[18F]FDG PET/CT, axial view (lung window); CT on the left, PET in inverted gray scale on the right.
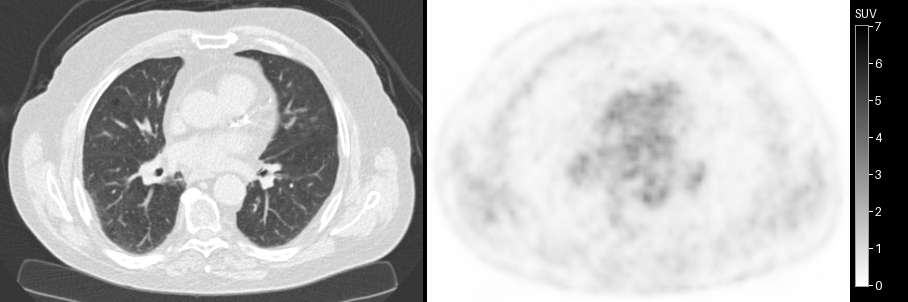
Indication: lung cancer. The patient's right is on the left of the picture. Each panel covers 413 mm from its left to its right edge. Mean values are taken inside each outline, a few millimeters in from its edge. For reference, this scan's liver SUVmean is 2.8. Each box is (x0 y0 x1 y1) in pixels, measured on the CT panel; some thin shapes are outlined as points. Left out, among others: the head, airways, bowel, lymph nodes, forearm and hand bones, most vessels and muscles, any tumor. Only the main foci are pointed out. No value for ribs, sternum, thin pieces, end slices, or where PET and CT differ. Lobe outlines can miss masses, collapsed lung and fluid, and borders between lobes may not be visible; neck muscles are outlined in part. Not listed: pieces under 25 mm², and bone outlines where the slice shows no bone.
Chest.
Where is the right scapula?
Outline 49,171 70,219 63,215 58,203 48,191 47,173.
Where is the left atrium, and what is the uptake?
At (180 135 239 166); SUVmean about 2.1, below the liver.
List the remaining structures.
Right ribs: outline 114,72 116,72 113,78 94,102 85,125 78,131 81,115 89,98 101,82 and (74 179 90 225) and (108 252 163 268)
Right upper lobe: (162 56 182 65)
Right lower lobe: (83 155 185 254); SUVmean about 0.4, well below the liver
Right deep back muscles: (168 252 201 272); SUVmean about 0.8
Left lower lobe: (237 138 338 248); SUVmean about 0.4, well below the liver
Left scapula: outline 371,192 379,194 377,203 362,212 350,225 336,233 332,233 334,229 345,226 358,215
Left deep back muscles: (212 252 250 271); SUVmean about 0.7
Right middle lobe: (83 59 182 160); SUVmean about 0.4, well below the liver
Left upper lobe: (235 50 338 161); SUVmean about 0.4, well below the liver
Vertebrae (parts of two levels): (185 195 219 232) and (175 238 230 255) and (205 266 210 271); SUVmean about 0.8
Sternum: (194 34 231 48)
Junction of the right ventricular outflow tract and the main pulmonary artery: (215 73 254 114); SUVmean about 1.4, below the liver
Aorta: (182 90 219 128) and (214 175 245 205); SUVmean about 2.0, below the liver
Left ribs: (335 101 348 155) and (319 193 341 231) and (251 246 296 260)